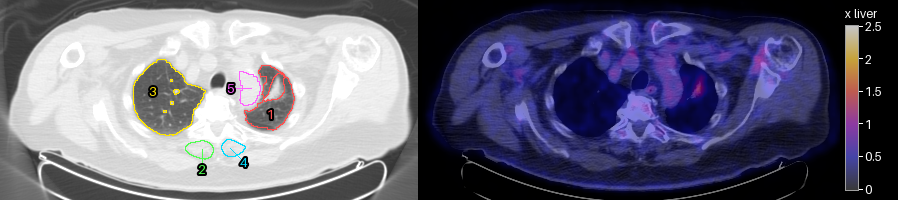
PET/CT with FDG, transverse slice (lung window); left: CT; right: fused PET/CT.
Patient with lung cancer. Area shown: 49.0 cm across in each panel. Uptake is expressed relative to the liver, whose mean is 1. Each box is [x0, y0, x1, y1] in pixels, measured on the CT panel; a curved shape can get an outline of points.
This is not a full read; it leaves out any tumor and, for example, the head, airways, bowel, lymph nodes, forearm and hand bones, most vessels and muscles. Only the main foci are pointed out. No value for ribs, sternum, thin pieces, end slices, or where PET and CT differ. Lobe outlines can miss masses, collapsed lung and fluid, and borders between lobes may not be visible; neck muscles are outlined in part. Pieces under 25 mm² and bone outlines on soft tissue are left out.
Thoracic level.
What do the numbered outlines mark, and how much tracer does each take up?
1: left upper lobe, mean uptake 0.3 times the liver's
2: right deep back muscles, mean uptake 0.3 times the liver's
3: right upper lobe, mean uptake 0.3 times the liver's
4: left deep back muscles, mean uptake 0.3 times the liver's
5: aorta, mean uptake 0.7 times the liver's
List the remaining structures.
Left lower lobe: [249, 124, 271, 131]
Left clavicle: [229, 22, 270, 43]; mean uptake 0.5 times the liver's
Right clavicle: [180, 22, 209, 46]; mean uptake 0.4 times the liver's
Left humerus: [342, 35, 379, 74]; mean uptake 0.4 times the liver's
Right humerus: [61, 41, 84, 66]; mean uptake 0.4 times the liver's
Left scapula: outline 339,62 358,76 356,84 346,96 333,100 322,122 310,134 281,147 281,143 288,137 299,136 321,120 331,100; mean uptake 0.5 times the liver's
Right scapula: outline 101,99 114,130 127,144 142,148 145,151 144,155 132,152 114,134 104,119 95,116 93,106
Vertebrae (parts of two levels): [203, 96, 231, 119] and [190, 124, 214, 140] and [221, 124, 244, 142] and [214, 136, 223, 143]; mean uptake 0.6 times the liver's
Right ribs: [160, 42, 179, 55] and [133, 65, 143, 76] and [124, 96, 131, 109] and [188, 117, 204, 134] and [132, 122, 149, 137]
Left ribs: [262, 54, 282, 69] and [293, 83, 303, 97] and [288, 114, 298, 127] and outline 235,122 239,122 253,132 270,135 277,140 272,142 253,140 237,128 234,125